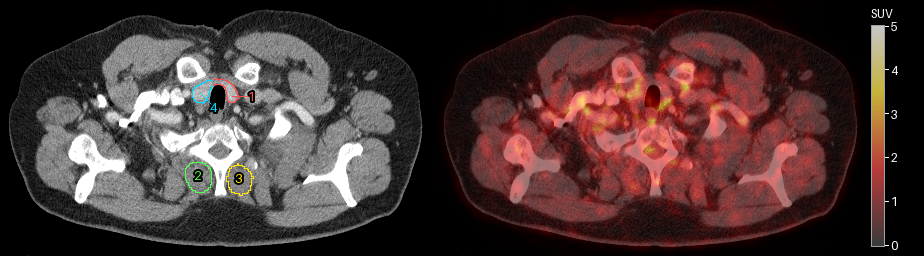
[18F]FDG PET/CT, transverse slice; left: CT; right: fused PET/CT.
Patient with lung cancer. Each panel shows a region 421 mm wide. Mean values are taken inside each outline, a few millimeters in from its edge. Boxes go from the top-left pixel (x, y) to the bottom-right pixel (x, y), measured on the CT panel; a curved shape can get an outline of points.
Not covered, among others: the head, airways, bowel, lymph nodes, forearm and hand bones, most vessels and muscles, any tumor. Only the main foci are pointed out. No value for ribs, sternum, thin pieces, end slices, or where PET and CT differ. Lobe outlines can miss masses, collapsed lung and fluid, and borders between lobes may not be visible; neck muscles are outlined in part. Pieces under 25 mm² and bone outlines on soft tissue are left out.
Lower neck and top of the chest.
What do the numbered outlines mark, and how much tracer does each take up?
1: left thyroid lobe
2: right deep back muscles, SUVmean 1.4
3: left deep back muscles, SUVmean 1.1
4: right thyroid lobe, SUVmean 2.5
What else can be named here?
Left clavicle: (236, 63) to (258, 84); SUVmean 1.8
Right clavicle: (177, 58) to (203, 82); SUVmean 1.6
Left scapula: outline (345, 143) (357, 143) (362, 148) (345, 169) (355, 201) (352, 206) (329, 180) (305, 183) (310, 174) (328, 171); SUVmean 1.2
Right scapula: (68, 134) to (125, 202); SUVmean 1.4
Vertebrae (parts of two levels): outline (214, 126) (231, 129) (242, 151) (242, 155) (225, 169) (222, 182) (225, 193) (219, 195) (215, 193) (217, 176) (214, 168) (201, 156) (193, 153) (180, 155) (182, 149) (188, 151) (199, 145) (206, 131) and (246, 160) to (256, 168); SUVmean 1.6
Right rib: (162, 134) to (196, 150)
Left rib: (269, 117) to (290, 138) and (240, 133) to (249, 138)